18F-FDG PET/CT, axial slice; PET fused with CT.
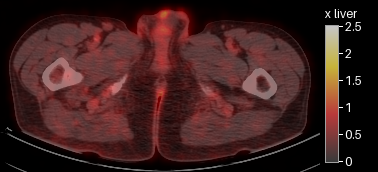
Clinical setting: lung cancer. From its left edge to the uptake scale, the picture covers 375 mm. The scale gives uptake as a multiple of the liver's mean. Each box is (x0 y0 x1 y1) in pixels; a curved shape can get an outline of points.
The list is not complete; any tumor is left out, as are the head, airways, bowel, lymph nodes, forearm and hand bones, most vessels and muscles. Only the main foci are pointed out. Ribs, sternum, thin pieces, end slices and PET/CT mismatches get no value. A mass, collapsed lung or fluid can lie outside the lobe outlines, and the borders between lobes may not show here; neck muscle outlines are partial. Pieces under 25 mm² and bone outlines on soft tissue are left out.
The slice passes through the pelvis.
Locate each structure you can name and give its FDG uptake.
On this slice:
- Left gluteus maximus: (183 110 275 144); mean uptake 0.3 times the liver's
- Right gluteus maximus: (43 102 129 140); mean uptake 0.4 times the liver's
- Left inferior pubic (ischiopubic) ramus and ischium: (202 87 211 95)
- Right inferior pubic (ischiopubic) ramus and ischium: (110 76 126 94)
- Left femur: (242 68 276 99); mean uptake 0.3 times the liver's
- Right femur: (42 57 83 90); mean uptake 0.4 times the liver's